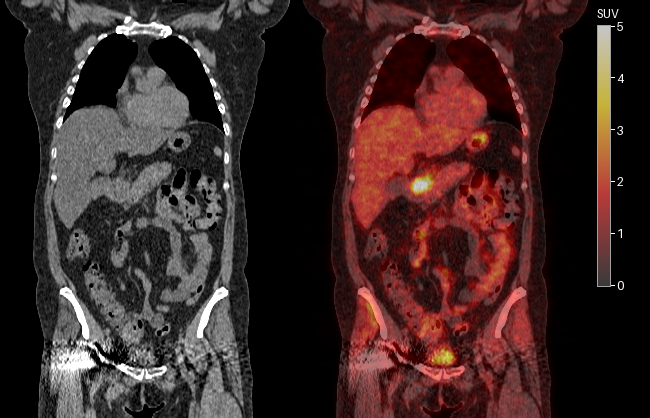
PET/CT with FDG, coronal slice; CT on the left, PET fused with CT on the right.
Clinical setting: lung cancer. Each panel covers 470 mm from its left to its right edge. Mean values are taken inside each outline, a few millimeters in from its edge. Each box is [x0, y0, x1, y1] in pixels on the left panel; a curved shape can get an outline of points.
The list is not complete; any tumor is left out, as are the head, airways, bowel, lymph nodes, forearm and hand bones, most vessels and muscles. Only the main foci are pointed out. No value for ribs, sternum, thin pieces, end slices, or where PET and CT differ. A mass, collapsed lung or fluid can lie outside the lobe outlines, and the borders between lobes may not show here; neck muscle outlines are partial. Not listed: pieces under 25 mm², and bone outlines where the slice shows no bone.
The plane lies in the front part of the trunk.
Structures:
Bladder: [131, 347, 154, 365]; SUV up to 3.9 here
Gallbladder: [91, 178, 109, 198]; mean SUV 0.9
Liver: [53, 107, 173, 228]; mean SUV 1.9
Lower lobe of the left lung: [196, 116, 223, 130]
Lower lobe of the right lung: [64, 105, 78, 119]
Middle lobe of the right lung: [71, 75, 122, 106]; mean SUV 0.6
Upper lobe of the left lung: [149, 37, 219, 117]; mean SUV 0.6
Upper lobe of the right lung: [81, 34, 136, 78]; mean SUV 0.5
Pancreas: [127, 161, 170, 201]; mean SUV 1.6
Spleen: [213, 146, 221, 155]
Stomach with its contents: [167, 133, 190, 151] and [121, 187, 127, 198]; mean SUV 2.3; in or next to it: peak above the display maximum of SUV 5
Heart muscle: [149, 84, 189, 128]; mean SUV 1.5
Right atrium: [116, 79, 130, 117]; mean SUV 1.0
Left ventricle: [158, 90, 183, 123]; mean SUV 1.8
Right ventricle: [128, 92, 159, 128]; mean SUV 1.7
Aorta: [137, 79, 143, 89] and [132, 69, 138, 74]
Left external iliac or femoral artery: [179, 336, 183, 344]
Right external iliac artery: [104, 328, 108, 335]
Left external iliac or femoral vein: [175, 345, 186, 372]
Right external iliac or femoral vein: [102, 336, 110, 350]
Portal or splenic vein: [118, 146, 125, 151]
Right ventricular outflow tract where it becomes the main pulmonary artery: [147, 67, 164, 89]; mean SUV 1.3
Left gluteus medius: [216, 302, 231, 340]; mean SUV 1.5
Right gluteus medius: [57, 311, 65, 327]
Left gluteus minimus: [206, 307, 218, 344]; mean SUV 1.1
Right gluteus minimus: [65, 300, 77, 335]; mean SUV 2.1
Left iliopsoas muscle: [184, 298, 209, 370]; mean SUV 1.2
Right iliopsoas muscle: [81, 306, 103, 342]; mean SUV 0.9
Left iliac bone: outline 220,287 223,287 227,293 212,304 207,321 202,328 201,336 198,336 199,322 210,303 210,298 216,289; mean SUV 1.7
Left pubis: [145, 366, 166, 380]; mean SUV 1.7
Right pelvic bone: outline 63,287 70,289 82,311 84,323 87,326 87,338 82,333 82,324 76,316 73,304 59,291 and outline 84,341 89,341 92,345 94,345 96,347 96,350 99,351 99,353 105,358 106,361 101,361 99,356 95,353 92,348 90,348 89,346 85,346 83,344 and [83, 352, 93, 366]; mean SUV 1.8
Right pubis: [116, 364, 142, 380]; mean SUV 1.8
Right clavicle: [124, 17, 129, 23]
Sternum: [127, 22, 161, 35]
Right ribs: [116, 26, 120, 33] and [98, 34, 105, 40] and [88, 47, 92, 53] and [78, 62, 84, 68] and [73, 75, 78, 81] and [68, 86, 73, 95] and [63, 97, 69, 108] and [57, 118, 61, 128] and [52, 148, 55, 156] and [51, 174, 55, 179]
Left ribs: [165, 28, 170, 35] and [179, 36, 186, 42] and [193, 49, 198, 57] and [203, 64, 208, 72] and [210, 79, 214, 87] and [214, 92, 219, 98] and [218, 105, 223, 113] and [223, 124, 228, 136] and [224, 154, 227, 162] and [224, 182, 227, 186]
There is increased uptake at [115, 180, 119, 185] (SUV up to 4.7 here).